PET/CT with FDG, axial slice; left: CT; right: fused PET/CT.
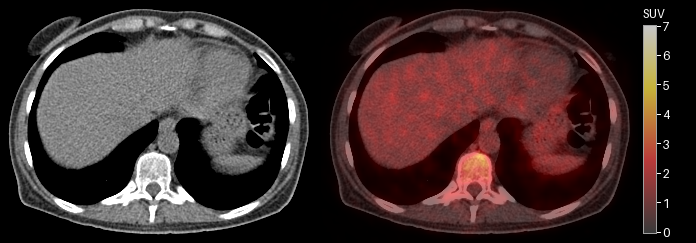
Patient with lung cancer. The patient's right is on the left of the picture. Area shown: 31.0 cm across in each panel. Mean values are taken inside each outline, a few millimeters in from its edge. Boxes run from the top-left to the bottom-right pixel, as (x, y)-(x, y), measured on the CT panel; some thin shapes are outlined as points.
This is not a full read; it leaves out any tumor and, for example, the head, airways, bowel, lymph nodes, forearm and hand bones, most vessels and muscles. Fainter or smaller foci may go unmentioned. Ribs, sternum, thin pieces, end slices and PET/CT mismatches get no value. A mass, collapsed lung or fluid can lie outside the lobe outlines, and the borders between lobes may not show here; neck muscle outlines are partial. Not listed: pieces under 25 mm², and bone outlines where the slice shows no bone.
Level of the lung bases and upper abdomen.
| Structure | Location | Uptake |
|---|---|---|
| liver | (37, 38)-(213, 168) | - |
| left lower lobe | outline (268, 73) (273, 73) (281, 83) (288, 112) (287, 134) (275, 179) (261, 196) (234, 208) (203, 205) (186, 191) (175, 172) (180, 149) (177, 126) (185, 120) (196, 126) (194, 139) (199, 152) (205, 166) (215, 175) (238, 178) (256, 172) (268, 162) (279, 134) (279, 98) (262, 79) | SUVmean about 0.5 |
| right lower lobe | outline (52, 61) (56, 65) (48, 73) (34, 104) (34, 129) (42, 152) (58, 169) (77, 172) (96, 166) (107, 160) (129, 136) (154, 121) (158, 124) (153, 139) (136, 156) (125, 185) (98, 202) (74, 203) (55, 196) (35, 171) (29, 148) (29, 113) (38, 84) | SUVmean about 0.5 |
| right middle lobe | (54, 33)-(121, 63) | - |
| left upper lobe | (257, 56)-(271, 72) | - |
| spleen | (217, 155)-(261, 172) | - |
| stomach | (203, 104)-(247, 157) | SUVmean about 1.6 |
| myocardium | (211, 58)-(248, 97) | - |
| left ventricle | (225, 63)-(242, 82) | - |
| right ventricle | (203, 50)-(228, 72) | - |
| aorta | (157, 130)-(179, 152) | SUVmean about 1.4 |
| inferior vena cava | (128, 109)-(148, 125) | - |
| left deep back muscles | (157, 204)-(208, 222) | SUVmean about 0.6 |
| right deep back muscles | (105, 203)-(148, 222) | SUVmean about 0.7 |
| vertebrae (parts of two levels) | (123, 152)-(184, 205) and (149, 206)-(154, 220) | SUVmean about 3.0 |
| right ribs | (45, 47)-(62, 68) and (26, 92)-(34, 111) and (25, 141)-(31, 165) and (102, 182)-(135, 204) and (54, 198)-(81, 211) | - |
| left ribs | (259, 52)-(278, 71) and (288, 98)-(295, 120) and (282, 143)-(290, 168) and (178, 188)-(193, 201) and (222, 201)-(258, 217) | - |